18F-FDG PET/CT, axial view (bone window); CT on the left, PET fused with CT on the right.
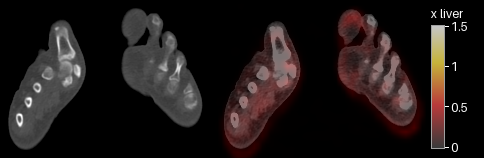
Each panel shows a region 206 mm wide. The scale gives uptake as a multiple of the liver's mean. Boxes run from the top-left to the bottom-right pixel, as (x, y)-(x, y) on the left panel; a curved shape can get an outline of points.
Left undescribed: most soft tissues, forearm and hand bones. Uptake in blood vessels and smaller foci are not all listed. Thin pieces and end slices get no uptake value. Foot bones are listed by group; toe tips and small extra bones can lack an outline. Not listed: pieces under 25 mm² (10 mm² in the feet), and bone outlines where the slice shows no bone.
The slice passes through the ankles or feet.
Left metatarsal and toe bones at (168, 56)-(182, 92) and (185, 84)-(195, 108) and (157, 57)-(167, 79) and (167, 36)-(173, 52) and (154, 20)-(158, 25). Right metatarsal bones (33, 59)-(80, 93) and (16, 112)-(23, 127) and (25, 95)-(32, 108): mean uptake 0.1 times the liver's. The right toe bones are at (55, 26)-(75, 59), mean uptake 0.1 times the liver's.